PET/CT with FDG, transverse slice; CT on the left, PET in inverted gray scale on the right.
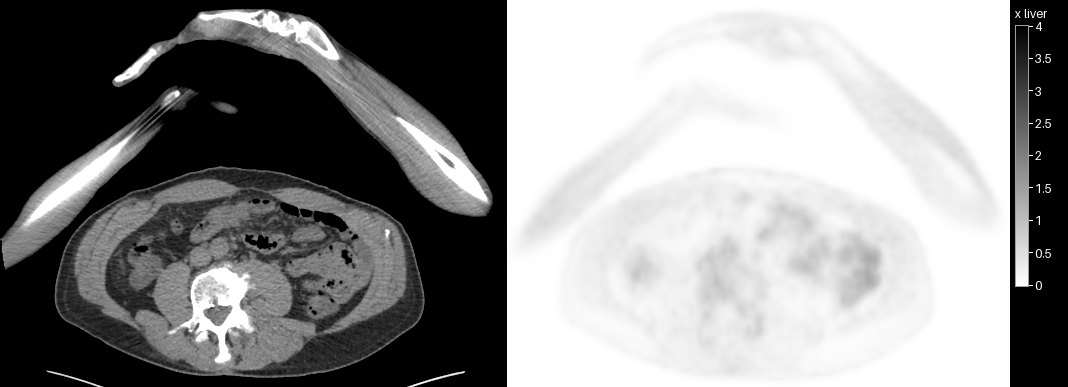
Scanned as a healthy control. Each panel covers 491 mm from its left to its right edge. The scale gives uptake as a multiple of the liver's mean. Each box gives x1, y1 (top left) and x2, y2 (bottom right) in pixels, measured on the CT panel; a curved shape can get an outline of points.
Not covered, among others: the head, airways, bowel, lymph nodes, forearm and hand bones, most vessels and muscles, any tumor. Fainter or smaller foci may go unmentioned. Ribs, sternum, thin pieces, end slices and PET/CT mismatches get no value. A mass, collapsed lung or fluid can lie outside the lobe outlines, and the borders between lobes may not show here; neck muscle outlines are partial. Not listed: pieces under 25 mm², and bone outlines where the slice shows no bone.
Abdomen.
| Structure | Location | Uptake |
|---|---|---|
| liver | x1=116 y1=248 x2=125 y2=278 | - |
| aorta | x1=209 y1=237 x2=228 y2=258 | mean uptake 0.7 times the liver's |
| inferior vena cava | x1=189 y1=246 x2=209 y2=265 | mean uptake 0.7 times the liver's |
| left deep back muscles | x1=231 y1=323 x2=299 y2=368 | mean uptake 0.2 times the liver's |
| right deep back muscles | x1=152 y1=334 x2=217 y2=368 | mean uptake 0.3 times the liver's |
| left psoas | x1=251 y1=261 x2=290 y2=314 | mean uptake 0.2 times the liver's |
| right psoas | x1=155 y1=263 x2=190 y2=319 | mean uptake 0.2 times the liver's |
| vertebra | x1=183 y1=269 x2=248 y2=353 and x1=197 y1=332 x2=207 y2=340 | mean uptake 0.6 times the liver's |